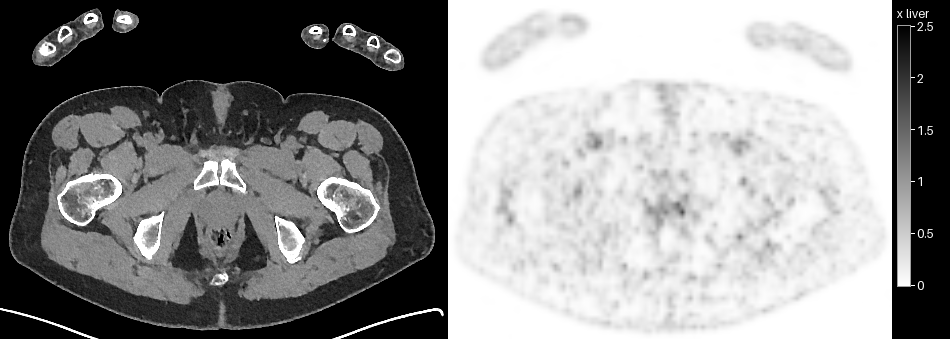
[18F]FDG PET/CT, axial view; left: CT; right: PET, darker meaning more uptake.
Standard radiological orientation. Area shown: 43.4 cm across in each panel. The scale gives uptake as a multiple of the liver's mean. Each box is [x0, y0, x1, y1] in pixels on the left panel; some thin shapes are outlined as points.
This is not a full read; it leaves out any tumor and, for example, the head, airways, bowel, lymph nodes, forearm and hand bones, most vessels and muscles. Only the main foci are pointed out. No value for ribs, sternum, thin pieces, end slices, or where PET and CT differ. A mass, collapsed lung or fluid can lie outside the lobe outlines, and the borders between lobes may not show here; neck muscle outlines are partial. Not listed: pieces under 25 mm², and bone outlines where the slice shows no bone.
Pelvic level.
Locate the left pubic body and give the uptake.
At [221, 157, 246, 193]; mean uptake 0.3 times the liver's.
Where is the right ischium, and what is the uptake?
At [133, 214, 163, 260]; mean uptake 0.3 times the liver's.
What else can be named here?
Right iliopsoas: [104, 142, 137, 174]; mean uptake 0.3 times the liver's
Left iliopsoas: [303, 147, 336, 175]; mean uptake 0.2 times the liver's
Right femur: [56, 172, 122, 225]; mean uptake 0.2 times the liver's
Left gluteus maximus: [244, 225, 390, 298]; mean uptake 0.2 times the liver's
Right pubic body: [193, 160, 218, 191]; mean uptake 0.4 times the liver's
Right gluteus maximus: [46, 224, 197, 301]; mean uptake 0.2 times the liver's
Left femur: [318, 175, 380, 231]; mean uptake 0.2 times the liver's
Coccyx or lowest sacrum: [213, 273, 228, 283]
Left ischium: [275, 217, 304, 263]; mean uptake 0.4 times the liver's